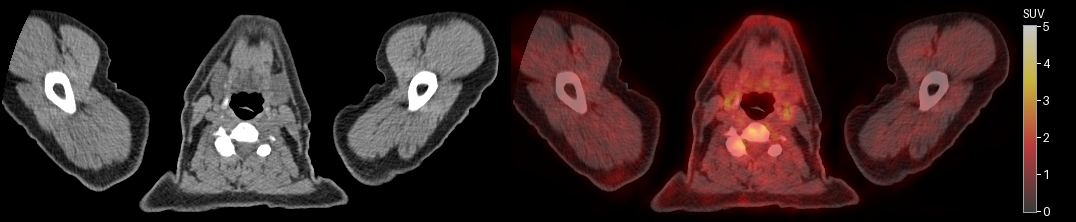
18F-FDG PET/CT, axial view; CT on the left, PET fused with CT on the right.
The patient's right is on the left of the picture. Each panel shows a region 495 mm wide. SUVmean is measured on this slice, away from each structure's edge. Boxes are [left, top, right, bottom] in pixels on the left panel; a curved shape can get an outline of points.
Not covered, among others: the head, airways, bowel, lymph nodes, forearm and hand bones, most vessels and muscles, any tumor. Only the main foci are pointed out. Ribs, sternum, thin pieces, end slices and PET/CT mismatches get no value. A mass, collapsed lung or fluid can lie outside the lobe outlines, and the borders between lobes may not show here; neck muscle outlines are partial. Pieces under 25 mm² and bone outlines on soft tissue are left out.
The slice passes through the middle of the neck.
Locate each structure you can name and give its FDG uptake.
Outlined structures:
- Left humerus: [408, 70, 436, 110]; mean SUV 0.5
- Right humerus: [45, 70, 75, 113]; mean SUV 0.8
- Cervical vertebra: [214, 124, 274, 155]; mean SUV 2.5